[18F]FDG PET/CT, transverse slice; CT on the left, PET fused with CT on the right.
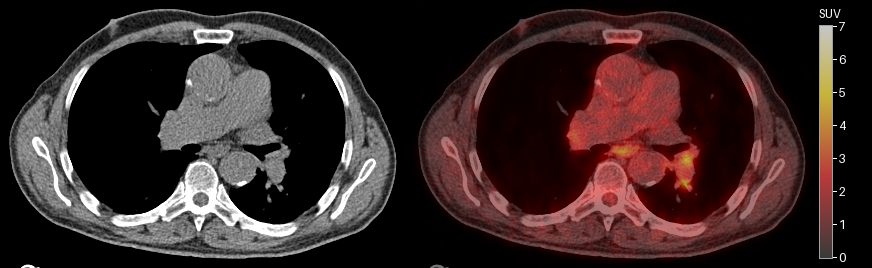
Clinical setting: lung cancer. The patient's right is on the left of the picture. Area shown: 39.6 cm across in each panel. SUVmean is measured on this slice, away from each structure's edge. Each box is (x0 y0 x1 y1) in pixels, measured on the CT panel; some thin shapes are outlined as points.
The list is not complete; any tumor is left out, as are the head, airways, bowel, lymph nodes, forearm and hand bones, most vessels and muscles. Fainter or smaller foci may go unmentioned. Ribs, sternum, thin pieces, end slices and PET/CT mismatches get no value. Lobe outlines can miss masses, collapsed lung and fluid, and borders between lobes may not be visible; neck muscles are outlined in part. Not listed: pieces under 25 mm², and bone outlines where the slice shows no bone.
Chest.
| Structure | Location | Uptake |
|---|---|---|
| left lower lobe | (231 174 324 221) | SUVmean 0.8 |
| right lower lobe | (88 151 193 213) | SUVmean 0.7 |
| left upper lobe | (239 42 344 190) | SUVmean 0.4 |
| right upper lobe | (68 43 219 185) | SUVmean 0.3 |
| aorta | (189 54 230 98) and (219 151 254 184) | SUVmean 1.8 |
| pulmonary artery | (169 69 270 144) and (272 159 284 178) | SUVmean 1.8 outside the focus |
| left deep back muscles | (203 219 247 242) | SUVmean 1.1 |
| right deep back muscles | (152 216 193 238) | SUVmean 1.0 |
| left scapula | outline 369,159 375,162 373,168 353,188 339,214 332,217 340,204 342,195 355,181 364,163 | - |
| right scapula | outline 35,137 39,138 47,148 57,177 58,189 68,199 69,205 56,192 51,166 33,146 32,141 | - |
| sternum | (194 29 232 43) | - |
| vertebrae (parts of two levels) | outline 195,162 207,163 216,172 218,182 214,199 230,211 233,224 226,224 214,212 195,213 188,208 168,221 163,219 163,214 171,206 185,198 186,171 and (194 216 204 228) | SUVmean 1.8 |
| right ribs | (66 69 85 107) and (62 152 71 182) and outline 180,183 183,185 183,196 154,221 130,225 114,222 118,216 148,213 165,202 and (82 192 99 215) | - |
| left ribs | (329 69 347 105) and (342 140 351 167) and (317 186 336 215) and outline 221,186 245,216 271,225 290,223 293,230 287,235 269,235 243,228 219,200 | - |
A focus of increased uptake lies at the edge of the pulmonary artery, at (273 154 281 162); peak SUV 4.7 in this picture. A focus of increased uptake lies in the chest, left of the midline, next to the left lower lobe and the pulmonary artery, at (272 181 279 187); peak SUV 4.5 in this picture. There is a focus of increased uptake in the chest, near the midline (peak SUV 4.2 in this picture), at (205 148 219 154).